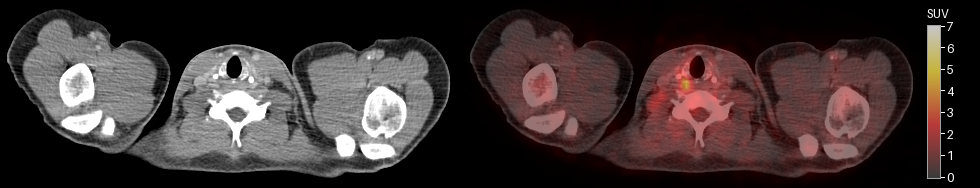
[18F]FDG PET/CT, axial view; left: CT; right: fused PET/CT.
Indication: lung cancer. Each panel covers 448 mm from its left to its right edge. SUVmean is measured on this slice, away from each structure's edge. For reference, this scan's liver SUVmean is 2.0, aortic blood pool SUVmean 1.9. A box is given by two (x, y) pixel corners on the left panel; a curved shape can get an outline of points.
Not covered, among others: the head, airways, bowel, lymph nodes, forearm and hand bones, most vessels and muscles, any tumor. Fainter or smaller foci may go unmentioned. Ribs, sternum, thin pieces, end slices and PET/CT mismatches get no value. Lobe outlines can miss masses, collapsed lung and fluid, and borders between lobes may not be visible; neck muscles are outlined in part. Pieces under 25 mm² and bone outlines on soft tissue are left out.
Middle of the neck.
Anatomy and uptake:
Left deep back muscles (part): (243, 126)-(267, 150); SUVmean about 1.1
Right deep back muscles (part): (201, 126)-(227, 146); SUVmean about 1.3
Left clavicle: (337, 135)-(354, 155); SUVmean about 1.2
Right clavicle: (103, 119)-(113, 133)
Left humerus: (362, 86)-(405, 138); SUVmean about 1.0
Right humerus: (60, 63)-(93, 106); SUVmean about 1.2
Left scapula: (360, 139)-(393, 158); SUVmean about 0.7
Right scapula: (63, 108)-(101, 132); SUVmean about 0.9
Cervical vertebra: outline (237, 90) (253, 98) (255, 106) (268, 103) (260, 119) (249, 120) (240, 127) (237, 135) (240, 145) (234, 139) (234, 130) (228, 121) (209, 113) (212, 106) (209, 100) (217, 104) (223, 99) (215, 97) (215, 92) (223, 95); SUVmean about 1.9
Focal uptake in the middle of the neck, right of the midline, next to the spine, at (218, 74)-(227, 91): peak SUV 4.6 in this picture.